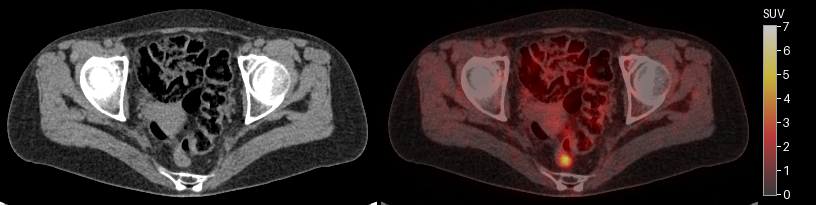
18F-FDG PET/CT, axial slice; CT on the left, PET fused with CT on the right.
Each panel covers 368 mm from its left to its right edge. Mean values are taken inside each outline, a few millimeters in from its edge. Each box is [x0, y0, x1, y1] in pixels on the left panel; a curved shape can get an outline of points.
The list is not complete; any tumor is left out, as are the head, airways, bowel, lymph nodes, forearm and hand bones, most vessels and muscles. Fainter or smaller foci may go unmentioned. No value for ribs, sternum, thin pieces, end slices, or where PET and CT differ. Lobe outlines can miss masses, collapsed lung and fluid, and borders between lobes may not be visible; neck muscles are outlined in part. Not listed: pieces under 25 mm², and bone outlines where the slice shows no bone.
The slice passes through the pelvis.
Left external iliac or femoral artery at [255, 38, 264, 46]. Right external iliac or femoral artery: [105, 38, 111, 46]. The left external iliac or femoral vein is at [242, 43, 251, 51]. Right external iliac or femoral vein: [114, 43, 124, 52]. Left gluteus maximus, outline 323,112 327,112 330,126 322,136 271,149 233,176 218,177 222,161 232,150 269,130, mean SUV 0.5. Right gluteus maximus outline 45,112 57,120 82,124 122,141 142,153 162,175 162,180 151,179 100,149 52,139 43,123: mean SUV 0.5. Left gluteus medius [291, 81, 324, 120]: mean SUV 0.8. The right gluteus medius is at [38, 70, 76, 120], mean SUV 0.7. Left gluteus minimus: outline 306,70 310,72 307,91 287,109 283,109 283,103 299,85. Right gluteus minimus, outline 63,72 67,73 71,82 90,101 93,109 78,105 63,91 61,88, mean SUV 0.9. Left iliopsoas muscle, [260, 41, 291, 56], mean SUV 0.7. Right iliopsoas muscle [72, 40, 113, 57]: mean SUV 0.8. Left iliac bone and acetabulum, [238, 54, 283, 124], mean SUV 0.8. Right iliac bone and acetabulum, [80, 56, 128, 121], mean SUV 0.6. The sacrum is at [161, 169, 206, 190], mean SUV 0.6. The left femur is at [252, 59, 290, 99], mean SUV 0.3. Right femur at [88, 67, 109, 89].
There is increased uptake outside the named organs at [180, 157, 187, 163] (SUV up to 5.3 here).